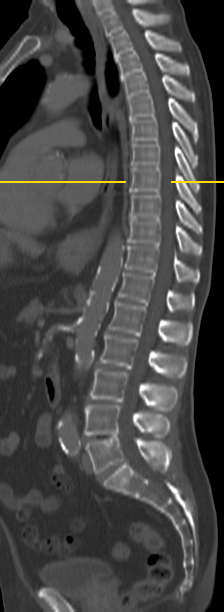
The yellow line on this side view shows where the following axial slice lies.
The line runs through the body of T8.
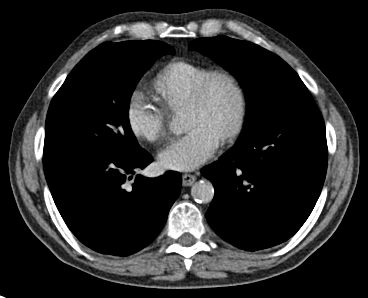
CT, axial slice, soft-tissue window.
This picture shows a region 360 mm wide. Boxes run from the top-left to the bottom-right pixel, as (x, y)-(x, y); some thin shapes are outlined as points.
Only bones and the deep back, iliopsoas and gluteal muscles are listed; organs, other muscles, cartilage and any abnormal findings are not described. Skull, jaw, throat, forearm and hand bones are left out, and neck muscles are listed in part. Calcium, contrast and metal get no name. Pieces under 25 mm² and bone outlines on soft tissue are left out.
[{"structure": "part of T7", "location": "(185, 259)-(190, 267)"}, {"structure": "T8 vertebra", "location": "(169, 204)-(204, 238) and (166, 242)-(210, 256)"}, {"structure": "left 5th rib", "location": "(261, 40)-(268, 47)"}, {"structure": "left 6th rib", "location": "(299, 71)-(318, 93)"}, {"structure": "left 7th rib", "location": "(326, 124)-(334, 153)"}, {"structure": "left 8th rib", "location": "outline (325, 190) (324, 203) (307, 233) (284, 253) (272, 255) (284, 248) (299, 232)"}, {"structure": "right 6th rib", "location": "(49, 74)-(65, 98)"}, {"structure": "right 7th rib", "location": "(35, 128)-(44, 161)"}, {"structure": "right 8th rib", "location": "outline (45, 190) (50, 193) (60, 218) (77, 246) (91, 260) (78, 252) (54, 223) (46, 204)"}, {"structure": "sternum", "location": "(161, 27)-(193, 36)"}, {"structure": "left deep back muscles", "location": "(194, 254)-(239, 273)"}, {"structure": "right deep back muscles", "location": "(142, 254)-(182, 275)"}]